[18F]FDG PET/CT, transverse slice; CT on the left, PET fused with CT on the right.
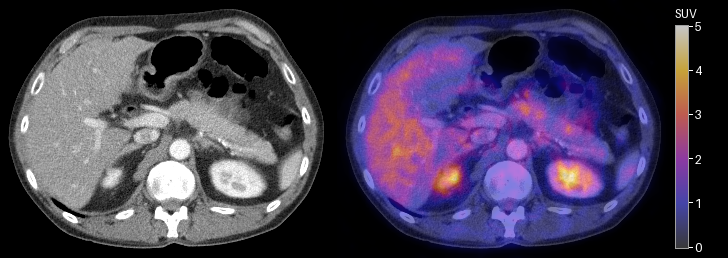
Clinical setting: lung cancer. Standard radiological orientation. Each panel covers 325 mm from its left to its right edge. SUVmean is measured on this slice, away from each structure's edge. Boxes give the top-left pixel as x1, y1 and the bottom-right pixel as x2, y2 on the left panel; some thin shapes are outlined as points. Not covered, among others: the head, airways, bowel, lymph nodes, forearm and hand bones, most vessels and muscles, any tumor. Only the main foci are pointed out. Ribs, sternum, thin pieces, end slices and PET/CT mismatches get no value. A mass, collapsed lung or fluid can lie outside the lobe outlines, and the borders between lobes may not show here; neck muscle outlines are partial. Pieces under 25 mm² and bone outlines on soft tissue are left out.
Abdomen.
The left adrenal is at x1=195 y1=136 x2=220 y2=149. Right adrenal at x1=123 y1=144 x2=142 y2=157. Left kidney, x1=210 y1=161 x2=263 y2=197, mean SUV 3.1. The right kidney is at x1=104 y1=170 x2=120 y2=186. Liver, x1=27 y1=36 x2=156 y2=207, mean SUV 2.0. Lower lobe of the right lung at x1=55 y1=202 x2=66 y2=209. The pancreas is at outline 181,101 202,102 216,108 220,115 245,128 247,133 269,142 276,161 261,163 243,155 249,150 246,147 222,137 212,137 183,118 170,117 166,111, mean SUV 1.8. The spleen is at x1=280 y1=150 x2=302 y2=189, mean SUV 1.3. Stomach with its contents, x1=138 y1=33 x2=206 y2=98, mean SUV 0.3. Aorta, x1=169 y1=139 x2=189 y2=158, mean SUV 1.8. IVC x1=133 y1=128 x2=157 y2=143: mean SUV 1.6. Portal or splenic vein, x1=121 y1=113 x2=168 y2=127 and x1=83 y1=118 x2=109 y2=144 and x1=217 y1=138 x2=248 y2=152, mean SUV 1.6. The left paraspinal muscles are at x1=180 y1=211 x2=259 y2=240, mean SUV 0.7. The right paraspinal muscles are at x1=92 y1=213 x2=165 y2=238, mean SUV 0.9. Vertebrae (parts of two levels): x1=149 y1=161 x2=192 y2=197 and x1=155 y1=207 x2=160 y2=215 and x1=181 y1=207 x2=186 y2=218 and x1=158 y1=211 x2=183 y2=237. Right ribs at x1=30 y1=75 x2=42 y2=94 and x1=21 y1=118 x2=26 y2=132 and x1=27 y1=170 x2=35 y2=189 and x1=116 y1=210 x2=132 y2=218 and x1=63 y1=213 x2=77 y2=221. The left ribs are at x1=284 y1=65 x2=294 y2=83 and x1=303 y1=108 x2=309 y2=123 and x1=300 y1=158 x2=306 y2=175 and x1=267 y1=201 x2=279 y2=210 and x1=210 y1=207 x2=232 y2=214.
On PET there is increased uptake at x1=224 y1=170 x2=238 y2=184, in or next to the left kidney (SUV up to 4.7 here). On PET there is increased uptake at x1=114 y1=175 x2=120 y2=180, in or next to the right kidney (SUV up to 4.5 here).